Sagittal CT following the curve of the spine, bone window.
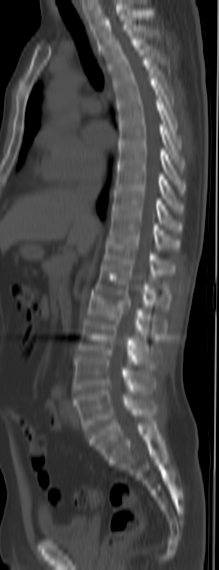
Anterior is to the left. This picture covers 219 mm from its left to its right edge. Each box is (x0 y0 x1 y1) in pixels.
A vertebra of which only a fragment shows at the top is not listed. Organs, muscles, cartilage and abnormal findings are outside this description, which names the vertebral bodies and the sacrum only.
Vertebral bodies, top to bottom:
C7: (83 0 99 9) (only partly shown)
T1: (89 10 106 25)
T2: (95 30 114 45)
T3: (105 45 122 64)
T4: (112 65 131 84)
T5: (115 84 138 104)
T6: (118 105 143 124)
T7: (119 125 145 144)
T8: (119 145 146 164)
T9: (115 170 144 194)
T10: (112 195 142 214)
T11: (110 220 138 239)
T12: (104 245 135 264)
L1: (97 265 130 294)
L2: (88 295 123 319)
L3: (81 320 115 351)
L4: (74 359 108 386)
L5: (76 393 111 424)
Sacrum and coccyx: (89 420 183 559)